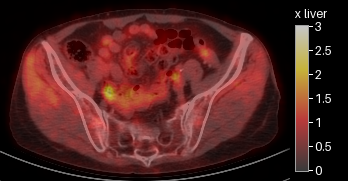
PET/CT with FDG, transverse slice; PET fused with CT.
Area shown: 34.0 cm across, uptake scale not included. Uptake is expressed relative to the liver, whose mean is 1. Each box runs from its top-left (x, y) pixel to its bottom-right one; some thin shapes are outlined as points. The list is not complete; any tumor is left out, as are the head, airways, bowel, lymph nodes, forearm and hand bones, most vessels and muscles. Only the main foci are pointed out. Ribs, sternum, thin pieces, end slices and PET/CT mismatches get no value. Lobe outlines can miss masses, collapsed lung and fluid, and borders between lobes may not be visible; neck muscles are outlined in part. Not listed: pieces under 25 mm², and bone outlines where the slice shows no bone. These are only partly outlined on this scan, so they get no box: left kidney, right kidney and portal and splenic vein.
Pelvis.
| Structure | Location | Uptake |
|---|---|---|
| left iliac artery | (177, 66) to (181, 72) | - |
| right iliac artery | (97, 59) to (103, 63) | - |
| left iliac vein | (174, 76) to (185, 90) | - |
| right iliac vein | (104, 67) to (108, 75) | - |
| right deep back muscles | (118, 156) to (138, 163) | - |
| left gluteus maximus | outline (245, 112) (248, 116) (234, 134) (210, 149) (198, 152) (206, 139) | mean uptake 0.4 times the liver's |
| right gluteus maximus | outline (33, 111) (58, 129) (90, 146) (110, 162) (89, 157) (51, 137) (35, 122) | mean uptake 0.6 times the liver's |
| left gluteus medius | outline (257, 55) (263, 58) (266, 65) (266, 75) (259, 94) (206, 133) (206, 123) (212, 110) (223, 96) (251, 73) | mean uptake 0.7 times the liver's |
| right gluteus medius | outline (28, 59) (34, 62) (35, 72) (43, 83) (77, 116) (83, 129) (82, 136) (63, 128) (31, 107) (23, 79) (24, 64) | mean uptake 0.9 times the liver's |
| left gluteus minimus | outline (248, 56) (252, 58) (250, 71) (234, 87) (219, 95) (220, 91) (237, 77) | - |
| right gluteus minimus | outline (38, 51) (43, 53) (50, 74) (71, 98) (72, 104) (55, 92) (38, 71) | - |
| left iliopsoas | (182, 61) to (228, 93) and (233, 43) to (237, 52) | mean uptake 0.6 times the liver's |
| right iliopsoas | (59, 55) to (105, 94) | mean uptake 0.8 times the liver's |
| left ilium | outline (242, 33) (250, 35) (252, 39) (246, 48) (240, 71) (214, 96) (196, 147) (185, 152) (187, 144) (184, 121) (188, 103) (213, 87) (226, 74) (240, 45) | mean uptake 0.7 times the liver's |
| right ilium | outline (42, 41) (52, 49) (75, 86) (101, 111) (105, 126) (103, 151) (95, 149) (75, 101) (55, 80) | mean uptake 0.8 times the liver's |
| sacrum | (103, 104) to (187, 166) | mean uptake 0.5 times the liver's |
There is also increased uptake at (106, 88) to (112, 97) (peak uptake 2.4 times the liver's mean).